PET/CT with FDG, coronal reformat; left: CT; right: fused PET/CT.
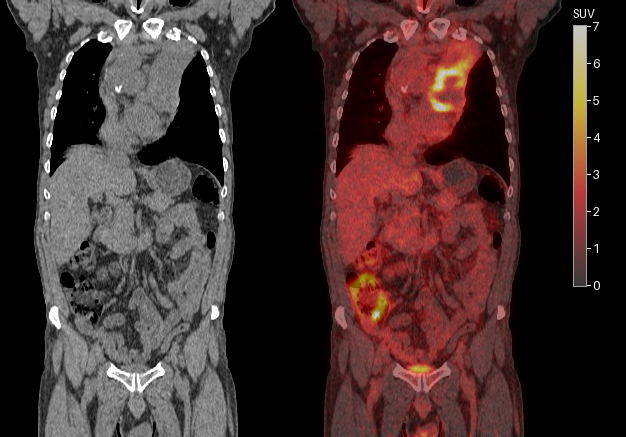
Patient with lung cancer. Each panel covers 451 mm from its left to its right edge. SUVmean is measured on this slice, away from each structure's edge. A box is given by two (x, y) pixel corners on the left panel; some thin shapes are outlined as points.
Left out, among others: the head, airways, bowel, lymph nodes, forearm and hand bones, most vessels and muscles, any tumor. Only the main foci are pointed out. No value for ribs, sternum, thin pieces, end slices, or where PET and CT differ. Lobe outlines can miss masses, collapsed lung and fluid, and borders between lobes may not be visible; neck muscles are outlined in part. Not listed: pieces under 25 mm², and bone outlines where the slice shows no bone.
The plane lies in the middle of the trunk.
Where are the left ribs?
At (167, 28)-(179, 40) and (189, 38)-(196, 42) and (201, 51)-(207, 59) and (206, 66)-(212, 76) and (210, 88)-(214, 95) and (215, 105)-(220, 115) and (219, 129)-(224, 142) and (222, 158)-(226, 170) and (221, 186)-(226, 196) and (220, 212)-(223, 217).
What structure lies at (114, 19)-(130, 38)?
Right clavicle, SUVmean about 1.8.
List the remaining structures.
Liver: (50, 144)-(136, 263); SUVmean about 2.1
Right middle lobe: (52, 103)-(104, 140); SUVmean about 0.6
Stomach: (142, 159)-(190, 196); SUVmean about 1.1
Urinary bladder: (121, 362)-(147, 372); peak SUV 5.0 in this picture
Pancreas: (107, 206)-(132, 250) and (145, 193)-(173, 211); SUVmean about 2.1
Left external iliac or femoral vein: (168, 347)-(179, 382)
Left iliopsoas: (181, 315)-(211, 380); SUVmean about 0.8
Inferior vena cava: (107, 144)-(129, 168); SUVmean about 1.9
Right external iliac or femoral vein: (95, 347)-(102, 361)
Aorta: (107, 54)-(138, 87); SUVmean about 1.8
Right pubic bone: (107, 364)-(134, 391); SUVmean about 1.5
Right ilium: (48, 306)-(59, 327); SUVmean about 1.1
Left pubic bone: (137, 362)-(164, 391); SUVmean about 1.6
Left clavicle: (143, 19)-(163, 38); SUVmean about 1.1
Right atrium: (101, 114)-(129, 145); SUVmean about 1.8
Myocardium: (144, 122)-(163, 140)
Left femoral artery: (184, 377)-(188, 383)
Left upper lobe: (179, 54)-(214, 112); SUVmean about 0.4
Left lower lobe: (139, 105)-(222, 183); SUVmean about 0.3
Left ilium: (211, 304)-(218, 318)
Left atrium: (123, 101)-(157, 134); SUVmean about 1.9
Right ribs: (97, 32)-(110, 42) and (81, 39)-(88, 46) and (66, 53)-(72, 61) and (60, 69)-(65, 80) and (56, 90)-(61, 98) and (51, 107)-(55, 119) and (46, 133)-(51, 145) and (45, 159)-(48, 172) and (44, 188)-(48, 198) and (44, 212)-(48, 218)
Left external iliac or femoral artery: (172, 341)-(179, 350)
Right upper lobe: (57, 39)-(109, 110); SUVmean about 0.5
Pulmonary artery: (121, 73)-(143, 93); SUVmean about 1.9
Right iliac or femoral artery: (93, 341)-(98, 350)
Right lower lobe: outline (71, 135) (96, 137) (99, 142) (68, 143) (61, 152) (61, 157) (59, 158) (61, 162) (50, 173) (50, 146) (52, 141) (58, 141); SUVmean about 0.7
Portal and splenic vein: (106, 191)-(129, 207) and (144, 199)-(149, 202); SUVmean about 1.4
Right iliopsoas: (62, 324)-(90, 387); SUVmean about 0.9
An area of increased uptake lies in the chest, left of the midline, covering (141, 43)-(188, 110); peak over SUV 7, where the scale ends.
There is also increased uptake at (85, 296)-(100, 320) and (65, 274)-(88, 293) (highest among them: peak over SUV 7, where the scale ends), outside the named organs.